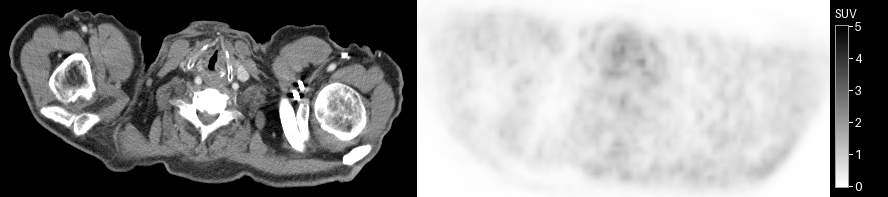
[18F]FDG PET/CT, axial view; CT on the left, PET in inverted gray scale on the right.
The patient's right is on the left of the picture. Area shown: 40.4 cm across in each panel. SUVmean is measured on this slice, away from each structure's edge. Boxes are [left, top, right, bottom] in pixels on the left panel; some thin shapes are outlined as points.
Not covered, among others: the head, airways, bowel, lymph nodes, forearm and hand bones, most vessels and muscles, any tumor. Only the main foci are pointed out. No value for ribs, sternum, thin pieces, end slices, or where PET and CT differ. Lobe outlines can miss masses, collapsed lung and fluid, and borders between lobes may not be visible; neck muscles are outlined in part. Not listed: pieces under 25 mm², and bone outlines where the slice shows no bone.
The slice passes through the lower neck.
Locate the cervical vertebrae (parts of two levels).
At [196, 89, 227, 106] and outline 194,93 203,106 215,109 224,101 223,112 236,110 241,117 231,118 203,138 202,129 185,117 179,106 171,103 174,99 181,99 192,106.
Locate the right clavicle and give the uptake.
At [74, 114, 100, 133]; SUVmean about 0.6.
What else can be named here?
Right deep back muscles (part): [165, 122, 193, 149]; SUVmean about 0.8
Right humerus: [49, 53, 94, 105]; SUVmean about 0.3
Left deep back muscles (part): [210, 130, 241, 155]; SUVmean about 0.6
Left scapula: [295, 104, 311, 144] and [343, 145, 369, 164]; SUVmean about 0.7
Left humerus: [314, 83, 366, 140]; SUVmean about 0.5
Left clavicle: [280, 100, 307, 151]; SUVmean about 0.6
Right scapula: [41, 105, 76, 125]; SUVmean about 0.4